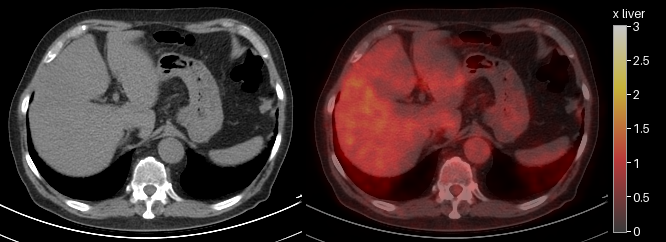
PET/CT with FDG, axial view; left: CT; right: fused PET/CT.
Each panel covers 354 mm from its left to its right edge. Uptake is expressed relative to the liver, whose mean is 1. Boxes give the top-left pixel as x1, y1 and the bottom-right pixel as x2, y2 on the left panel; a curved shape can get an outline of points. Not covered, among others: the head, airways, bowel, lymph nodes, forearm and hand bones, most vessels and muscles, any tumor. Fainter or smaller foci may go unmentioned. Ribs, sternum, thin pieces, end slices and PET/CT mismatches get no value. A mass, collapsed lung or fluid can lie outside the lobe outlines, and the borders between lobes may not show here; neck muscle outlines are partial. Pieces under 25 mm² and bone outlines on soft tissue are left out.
Lower chest and upper abdomen.
The right adrenal gland is at x1=120 y1=130 x2=131 y2=145. Liver x1=29 y1=30 x2=159 y2=174: mean uptake on this slice 0.9 times the whole liver's mean. Left lower lobe, x1=180 y1=137 x2=274 y2=197, mean uptake 0.3 times the liver's. The right lower lobe is at outline 28,133 32,149 42,163 55,173 69,178 84,179 100,174 132,151 122,184 115,192 102,199 78,199 65,195 39,172 30,156, mean uptake 0.3 times the liver's. The spleen is at x1=208 y1=137 x2=262 y2=164, mean uptake 0.4 times the liver's. Stomach, x1=156 y1=52 x2=223 y2=142, mean uptake 0.5 times the liver's. Aorta, x1=158 y1=137 x2=184 y2=163, mean uptake 0.8 times the liver's. Inferior vena cava: x1=125 y1=123 x2=141 y2=128. Portal and splenic vein: x1=92 y1=103 x2=111 y2=108 and x1=112 y1=92 x2=118 y2=100. Left deep back muscles x1=154 y1=202 x2=201 y2=217: mean uptake 0.3 times the liver's. Right deep back muscles, x1=100 y1=201 x2=144 y2=215, mean uptake 0.3 times the liver's. Vertebrae (parts of two levels), x1=131 y1=157 x2=167 y2=203 and x1=143 y1=202 x2=152 y2=218, mean uptake 0.6 times the liver's. The right ribs are at x1=22 y1=96 x2=28 y2=113 and x1=26 y1=154 x2=38 y2=176 and x1=127 y1=185 x2=131 y2=191 and x1=66 y1=201 x2=89 y2=210. Left ribs at x1=276 y1=84 x2=283 y2=98 and x1=271 y1=134 x2=280 y2=158 and x1=166 y1=184 x2=180 y2=200 and x1=212 y1=196 x2=241 y2=209.